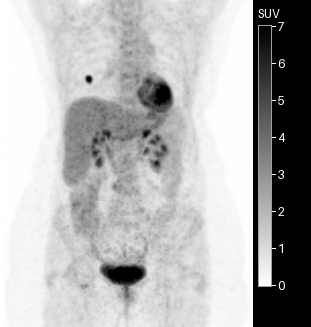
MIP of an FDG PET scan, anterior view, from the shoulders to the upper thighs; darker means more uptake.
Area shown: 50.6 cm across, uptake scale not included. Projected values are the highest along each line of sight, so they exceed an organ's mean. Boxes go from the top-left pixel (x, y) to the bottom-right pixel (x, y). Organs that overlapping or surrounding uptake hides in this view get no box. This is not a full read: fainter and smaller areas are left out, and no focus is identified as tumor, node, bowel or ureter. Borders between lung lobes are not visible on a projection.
Heart (112, 64) to (174, 119): peak above SUV 7, the top of the scale. The liver is at (62, 97) to (164, 194), projected value about SUV 3.2. Left kidney (136, 121) to (174, 176): peak above SUV 7, the top of the scale. Right kidney (82, 128) to (115, 173): peak SUV 6.4 in this picture. Urinary bladder, (99, 262) to (147, 287), peak above SUV 7, the top of the scale.
Focal uptake in the right lung field, in or next to the right lower lobe, at (85, 75) to (91, 83): peak above SUV 7, the top of the scale.
Further increased uptake at (123, 285) to (128, 291) (peak SUV 4.9 in this picture) lies outside the named organs, though on this projection it may overlap them.